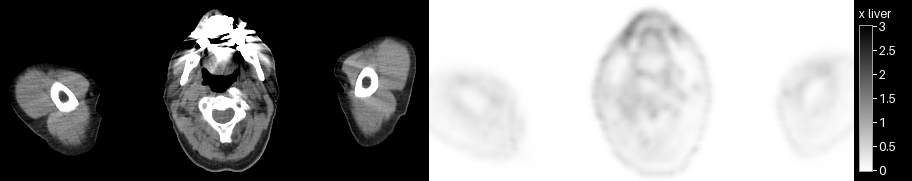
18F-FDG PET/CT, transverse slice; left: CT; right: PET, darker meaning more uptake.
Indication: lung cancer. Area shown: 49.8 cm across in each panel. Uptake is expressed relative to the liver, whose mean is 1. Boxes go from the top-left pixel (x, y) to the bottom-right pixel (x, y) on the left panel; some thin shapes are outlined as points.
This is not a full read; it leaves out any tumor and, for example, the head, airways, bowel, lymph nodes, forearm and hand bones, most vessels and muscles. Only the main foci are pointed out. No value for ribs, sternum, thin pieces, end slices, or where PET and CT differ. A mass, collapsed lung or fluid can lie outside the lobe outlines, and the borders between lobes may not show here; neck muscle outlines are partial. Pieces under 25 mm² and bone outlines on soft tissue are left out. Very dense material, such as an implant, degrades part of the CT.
Level of the upper cervical spine.
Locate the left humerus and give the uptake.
At (355, 67) to (377, 97); about 0.3 x liver.
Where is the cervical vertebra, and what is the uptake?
At (199, 96) to (247, 141); about 0.5 x liver.
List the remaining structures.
Right humerus: (51, 83) to (77, 111); about 0.4 x liver